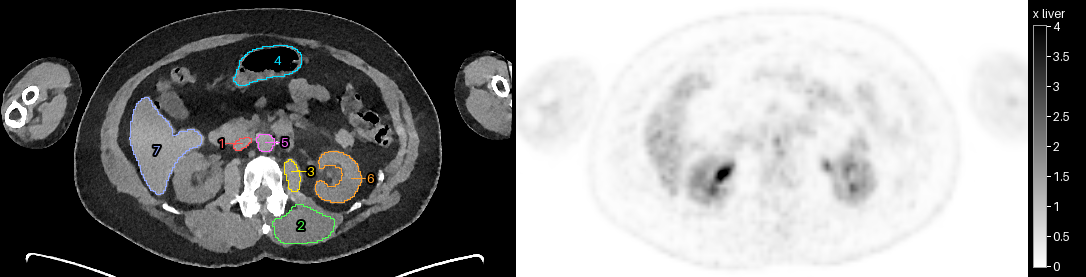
18F-FDG PET/CT, axial view; left: CT; right: PET, darker meaning more uptake.
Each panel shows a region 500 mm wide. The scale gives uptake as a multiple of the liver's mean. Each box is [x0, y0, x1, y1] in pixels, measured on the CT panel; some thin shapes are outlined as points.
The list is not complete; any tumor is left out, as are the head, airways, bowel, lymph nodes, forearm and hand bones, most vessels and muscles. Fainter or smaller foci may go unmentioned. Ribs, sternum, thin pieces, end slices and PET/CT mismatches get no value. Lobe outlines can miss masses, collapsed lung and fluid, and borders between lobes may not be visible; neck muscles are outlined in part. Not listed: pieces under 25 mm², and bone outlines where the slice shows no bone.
Abdominal level.
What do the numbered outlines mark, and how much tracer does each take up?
1: inferior vena cava
2: left deep back muscles, mean uptake 0.2 times the liver's
3: left psoas, mean uptake 0.2 times the liver's
4: stomach, mean uptake 0.2 times the liver's
5: aorta, mean uptake 1.0 times the liver's
6: left kidney, mean uptake 1.2 times the liver's
7: liver, mean uptake on this slice 0.9 times the whole liver's mean
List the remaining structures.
Gallbladder: [159, 92, 185, 117]
Right kidney: [172, 152, 220, 202]; mean uptake 1.4 times the liver's
Pancreas: [226, 118, 257, 139]; mean uptake 0.5 times the liver's
Right deep back muscles: [191, 210, 259, 246]; mean uptake 0.2 times the liver's
Right psoas: [224, 161, 239, 195]; mean uptake 0.1 times the liver's
Vertebrae (parts of two levels): [231, 156, 288, 215] and [268, 203, 274, 212] and [251, 204, 259, 212] and [263, 226, 268, 232]; mean uptake 0.6 times the liver's
Right rib: [163, 204, 177, 212]
Left ribs: [378, 172, 384, 180] and [349, 203, 360, 211]
On PET there is increased uptake at [334, 184, 340, 191], in or next to the left kidney (peak uptake 2.4 times the liver's mean). Increased uptake in or close to the right kidney lies at [191, 164, 216, 195]; peak over 4 x liver, where the scale ends.